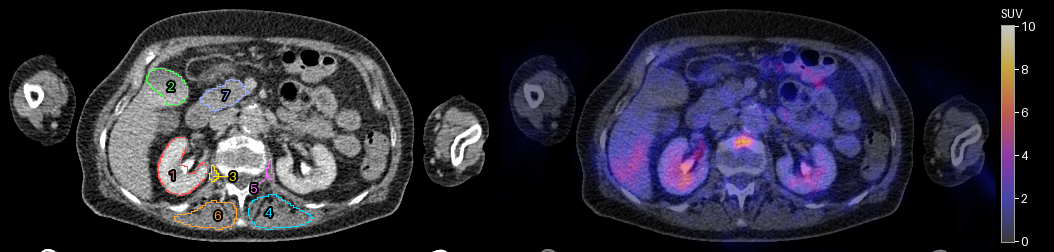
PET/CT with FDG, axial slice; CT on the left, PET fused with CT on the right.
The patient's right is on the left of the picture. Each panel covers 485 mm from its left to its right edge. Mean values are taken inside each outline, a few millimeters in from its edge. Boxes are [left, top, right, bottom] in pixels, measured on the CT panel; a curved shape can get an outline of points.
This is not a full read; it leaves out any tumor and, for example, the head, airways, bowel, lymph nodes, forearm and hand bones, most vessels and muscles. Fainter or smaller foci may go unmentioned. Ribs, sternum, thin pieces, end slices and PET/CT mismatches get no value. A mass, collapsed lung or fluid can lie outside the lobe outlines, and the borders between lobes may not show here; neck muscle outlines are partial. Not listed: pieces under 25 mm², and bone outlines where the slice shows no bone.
The slice passes through the abdomen.
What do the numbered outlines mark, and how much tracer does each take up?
1: right kidney, SUVmean about 3.6
2: gallbladder, SUVmean about 1.0
3: right psoas
4: left deep back muscles, SUVmean about 0.7
5: left psoas
6: right deep back muscles, SUVmean about 0.5
7: pancreas, SUVmean about 1.5
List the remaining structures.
Left kidney: [277, 143, 336, 193]; SUVmean about 2.7
Liver: [108, 82, 165, 198] and [154, 48, 179, 64]; SUVmean about 2.3
Stomach: [211, 65, 230, 76]
Aorta: [239, 102, 264, 132]; SUVmean about 1.8
Inferior vena cava: [209, 108, 234, 129]; SUVmean about 1.3
Left humerus: [451, 124, 480, 165]; SUVmean about 0.4
Right humerus: [24, 84, 43, 107]; SUVmean about 0.5
Vertebrae (parts of two levels): [219, 136, 262, 152] and [219, 166, 258, 175] and [226, 183, 253, 207]
Right ribs: [115, 102, 125, 112] and [100, 130, 105, 145] and [122, 188, 137, 201] and [169, 203, 187, 210]
Left ribs: [391, 128, 395, 144] and [351, 191, 367, 202] and [308, 203, 324, 207]
On PET there is increased uptake at [303, 171, 309, 180], in or next to the left kidney (peak SUV 4.5 in this picture). On PET there is increased uptake at [169, 161, 192, 188] and [192, 152, 201, 159], in or next to the right kidney (highest among them: peak SUV 5.6 in this picture).
There is a focus of increased uptake in the spine (peak SUV 7.8 in this picture), at [234, 135, 252, 148].